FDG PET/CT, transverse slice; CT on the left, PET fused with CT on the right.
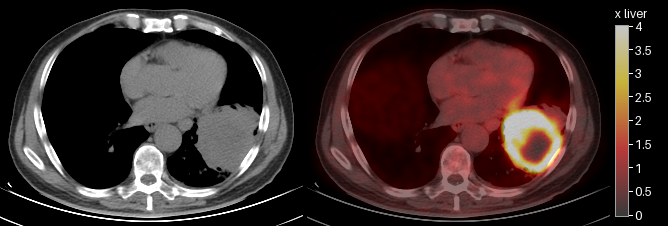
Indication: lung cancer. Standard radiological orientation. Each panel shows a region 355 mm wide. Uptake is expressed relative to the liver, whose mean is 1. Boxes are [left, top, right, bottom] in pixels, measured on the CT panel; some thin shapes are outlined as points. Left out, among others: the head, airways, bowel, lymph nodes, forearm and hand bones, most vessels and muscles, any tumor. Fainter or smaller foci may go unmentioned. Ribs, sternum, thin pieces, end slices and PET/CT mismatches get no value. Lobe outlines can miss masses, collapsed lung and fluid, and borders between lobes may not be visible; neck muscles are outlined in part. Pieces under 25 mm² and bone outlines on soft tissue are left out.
Chest.
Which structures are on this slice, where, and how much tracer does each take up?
Anatomy and uptake:
Left lower lobe: [167, 129, 221, 187]; mean uptake 0.5 times the liver's
Right lower lobe: [43, 93, 148, 188]; mean uptake 0.4 times the liver's
Right middle lobe: [44, 26, 154, 103]; mean uptake 0.3 times the liver's
Left upper lobe: outline 187,30 207,31 236,44 248,54 261,81 261,112 252,110 249,100 241,92 223,89 228,77 226,57 206,43 182,37 182,31; mean uptake 0.3 times the liver's
Myocardium: outline 199,51 217,54 223,61 225,74 215,100 208,107 197,110 193,107 208,95 213,85 214,67 207,60 201,60 185,78 180,80 173,74; mean uptake 0.9 times the liver's
Left atrium: [135, 94, 191, 121]; mean uptake 0.8 times the liver's
Right atrium: [119, 56, 144, 98]; mean uptake 0.7 times the liver's
Left ventricle: [169, 61, 214, 106]; mean uptake 0.8 times the liver's
Right ventricle: [150, 41, 198, 71]; mean uptake 0.7 times the liver's
Aorta: [154, 125, 181, 152] and [145, 69, 167, 92]; mean uptake 0.8 times the liver's
Left deep back muscles: [153, 194, 183, 209]
Right deep back muscles: [115, 193, 145, 207]
Right scapula: [24, 147, 44, 169]
Sternum: [144, 18, 172, 31]
Vertebrae (parts of two levels): [120, 146, 174, 199] and [147, 196, 151, 209]; mean uptake 0.9 times the liver's
Right ribs: [40, 56, 54, 86] and [35, 111, 45, 138] and [46, 147, 62, 175] and [80, 189, 109, 196]
Left ribs: [216, 29, 230, 38] and [254, 57, 265, 82] and [259, 108, 268, 131] and [237, 148, 257, 176] and [173, 185, 214, 196]
Increased uptake in the chest, left of the midline, next to the left lower lobe covers [192, 102, 257, 175] (peak above 4 times the liver's mean, the top of the scale).